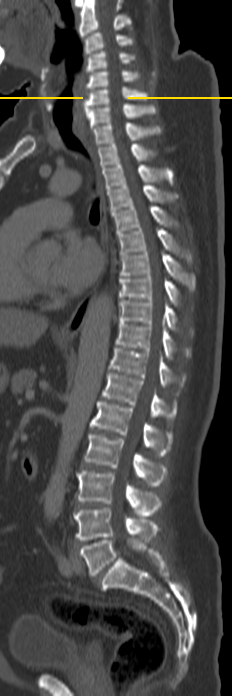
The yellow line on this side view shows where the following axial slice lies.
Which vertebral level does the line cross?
The line crosses the C6 vertebral body.
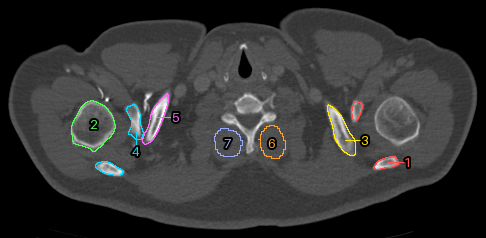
Transverse CT slice, bone window.
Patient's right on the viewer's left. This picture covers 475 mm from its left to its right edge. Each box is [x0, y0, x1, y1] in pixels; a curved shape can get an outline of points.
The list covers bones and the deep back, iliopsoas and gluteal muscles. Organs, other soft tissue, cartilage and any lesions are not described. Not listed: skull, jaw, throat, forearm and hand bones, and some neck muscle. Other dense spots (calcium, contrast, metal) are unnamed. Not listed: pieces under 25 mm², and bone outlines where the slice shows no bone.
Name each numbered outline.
1: left scapula
2: right humerus
3: left clavicle
4: right scapula
5: right clavicle
6: left deep back muscles (part)
7: right deep back muscles (part)
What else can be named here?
C6 vertebra: outline 244,94 252,94 262,102 274,94 271,101 274,107 265,102 262,110 265,114 273,113 275,117 258,127 250,153 246,152 248,138 239,127 222,120 235,117 249,130 260,120 261,112 237,111 234,103
Part of C7: [221, 114, 234, 118]
Left humerus: [374, 96, 419, 147]